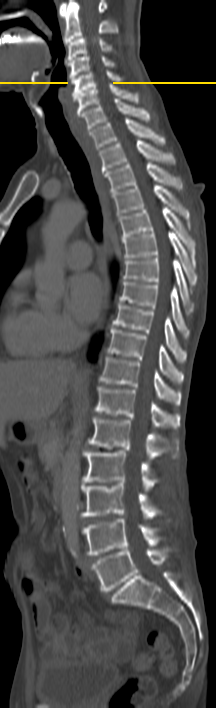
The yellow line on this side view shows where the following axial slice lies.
Level: C5.
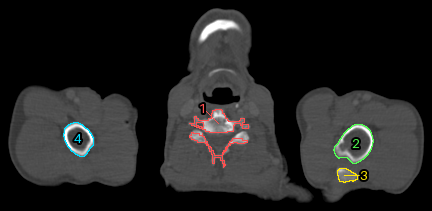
Transverse CT slice, bone window.
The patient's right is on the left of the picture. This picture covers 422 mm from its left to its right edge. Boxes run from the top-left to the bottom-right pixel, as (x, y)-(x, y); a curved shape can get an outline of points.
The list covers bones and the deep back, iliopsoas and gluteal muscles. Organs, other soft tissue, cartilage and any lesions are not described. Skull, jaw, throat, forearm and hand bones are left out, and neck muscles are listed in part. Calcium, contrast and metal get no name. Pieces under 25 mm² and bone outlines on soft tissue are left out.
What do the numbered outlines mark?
1: C5
2: left humerus
3: left scapula
4: right humerus
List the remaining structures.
Part of C6: (234, 132)-(248, 139)